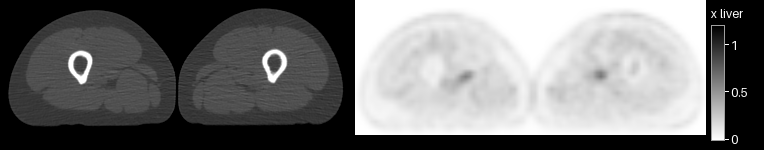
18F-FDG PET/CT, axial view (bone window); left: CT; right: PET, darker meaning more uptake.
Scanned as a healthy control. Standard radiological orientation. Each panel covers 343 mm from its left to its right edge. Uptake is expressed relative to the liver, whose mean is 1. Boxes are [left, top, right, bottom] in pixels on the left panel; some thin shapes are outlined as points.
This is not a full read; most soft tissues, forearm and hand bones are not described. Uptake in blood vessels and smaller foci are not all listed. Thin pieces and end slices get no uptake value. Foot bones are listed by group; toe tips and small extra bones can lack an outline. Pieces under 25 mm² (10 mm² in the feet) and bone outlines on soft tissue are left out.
Thighs.
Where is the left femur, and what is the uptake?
At [261, 48, 287, 83]; mean uptake 0.2 times the liver's.
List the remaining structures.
Right femur: [67, 49, 92, 84]; mean uptake 0.1 times the liver's